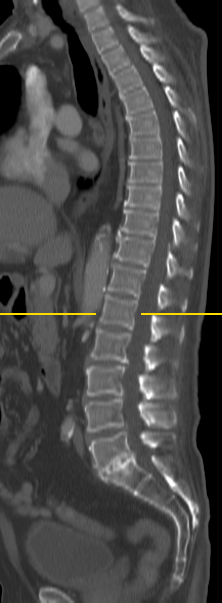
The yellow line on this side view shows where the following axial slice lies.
The slice is at L1.
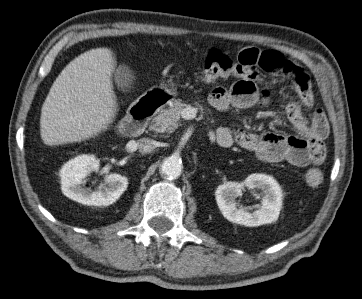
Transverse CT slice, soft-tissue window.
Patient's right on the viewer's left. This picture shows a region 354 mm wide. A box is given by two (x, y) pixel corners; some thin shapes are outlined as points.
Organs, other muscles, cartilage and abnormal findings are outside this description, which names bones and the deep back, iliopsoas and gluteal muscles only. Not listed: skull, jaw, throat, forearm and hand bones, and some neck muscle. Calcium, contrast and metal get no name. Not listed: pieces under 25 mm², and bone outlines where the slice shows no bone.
| Structure | Location |
|---|---|
| L1 vertebra | outline (158, 182) (179, 189) (182, 201) (180, 223) (187, 232) (199, 238) (200, 243) (186, 240) (176, 246) (173, 239) (164, 234) (175, 226) (175, 222) (163, 214) (146, 219) (146, 225) (159, 237) (147, 235) (144, 243) (136, 241) (132, 232) (120, 234) (140, 225) (146, 193) |
| left 10th rib | (332, 158)-(339, 177) |
| left 11th rib | (267, 241)-(286, 252) |
| left 12th rib | (230, 249)-(242, 254) |
| right 10th rib | (16, 127)-(22, 146) |
| right 11th rib | (38, 206)-(54, 220) |
| right 12th rib | (73, 229)-(86, 232) |
| left deep back muscles | (164, 244)-(243, 275) |
| right deep back muscles | (72, 236)-(152, 266) |
| right psoas | (129, 196)-(137, 218) |